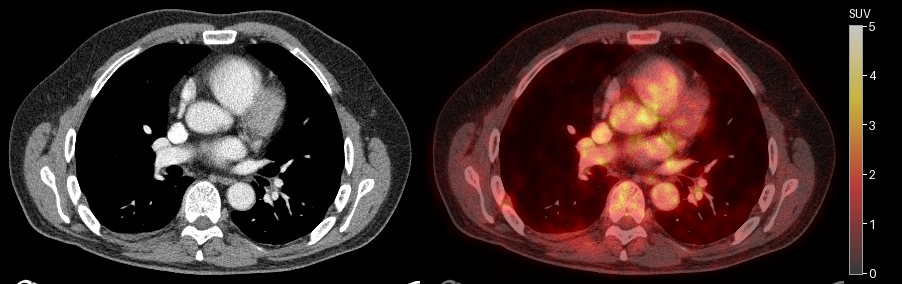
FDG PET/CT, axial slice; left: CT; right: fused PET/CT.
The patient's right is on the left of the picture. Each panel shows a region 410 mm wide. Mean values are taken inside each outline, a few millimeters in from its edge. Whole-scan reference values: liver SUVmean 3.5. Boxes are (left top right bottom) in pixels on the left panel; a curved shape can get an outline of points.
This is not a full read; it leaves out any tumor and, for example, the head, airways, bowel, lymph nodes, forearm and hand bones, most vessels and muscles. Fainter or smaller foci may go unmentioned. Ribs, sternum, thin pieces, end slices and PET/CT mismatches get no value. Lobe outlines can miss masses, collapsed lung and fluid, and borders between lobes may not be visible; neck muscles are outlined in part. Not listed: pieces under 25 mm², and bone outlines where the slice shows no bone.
The slice passes through the chest.
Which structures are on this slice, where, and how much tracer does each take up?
[{"structure": "left lower lobe", "location": "(231 183 335 243)", "uptake": "SUVmean about 0.9, well below the liver"}, {"structure": "right lower lobe", "location": "(87 167 192 236)", "uptake": "SUVmean about 0.8, well below the liver"}, {"structure": "right middle lobe", "location": "(147 149 154 159)"}, {"structure": "left upper lobe", "location": "(248 44 343 196)", "uptake": "SUVmean about 0.6, well below the liver"}, {"structure": "right upper lobe", "location": "(76 44 207 196)", "uptake": "SUVmean about 0.5, well below the liver"}, {"structure": "myocardium", "location": "(236 83 290 139)", "uptake": "SUVmean about 1.7, below the liver"}, {"structure": "left atrium", "location": "(204 138 243 163)", "uptake": "SUVmean about 2.4, below the liver"}, {"structure": "right atrium", "location": "(176 83 190 114)"}, {"structure": "right ventricle", "location": "(201 55 264 109)", "uptake": "SUVmean about 1.9, below the liver"}, {"structure": "aorta", "location": "(187 101 230 131) and (227 183 254 211)", "uptake": "SUVmean about 2.4, below the liver"}, {"structure": "pulmonary artery", "location": "(156 147 190 166)", "uptake": "SUVmean about 2.2, below the liver"}, {"structure": "left deep back muscles", "location": "(205 240 249 262)", "uptake": "SUVmean about 0.8"}, {"structure": "right deep back muscles", "location": "(158 238 195 257)", "uptake": "SUVmean about 1.4"}, {"structure": "left scapula", "location": "outline 366,179 372,179 373,185 369,191 359,198 347,226 341,230 353,208 358,186 360,182"}, {"structure": "right scapula", "location": "outline 44,167 54,176 60,208 67,217 67,221 62,218 58,211 54,191 41,177 41,170"}, {"structure": "sternum", "location": "(203 30 235 43)"}, {"structure": "vertebrae (parts of two levels)", "location": "(185 181 220 222) and (182 226 221 243) and (196 250 201 259)", "uptake": "SUVmean about 2.3"}, {"structure": "right ribs", "location": "outline 136,49 138,51 135,54 113,70 97,94 91,96 99,78 122,56 and (65 130 75 160) and (68 177 80 203) and (79 206 98 234)"}, {"structure": "left ribs", "location": "outline 295,49 300,50 317,67 331,92 327,91 324,84 316,76 316,73 303,60 291,52 291,50 and (344 138 352 172) and (335 186 349 209) and (308 218 334 243)"}]